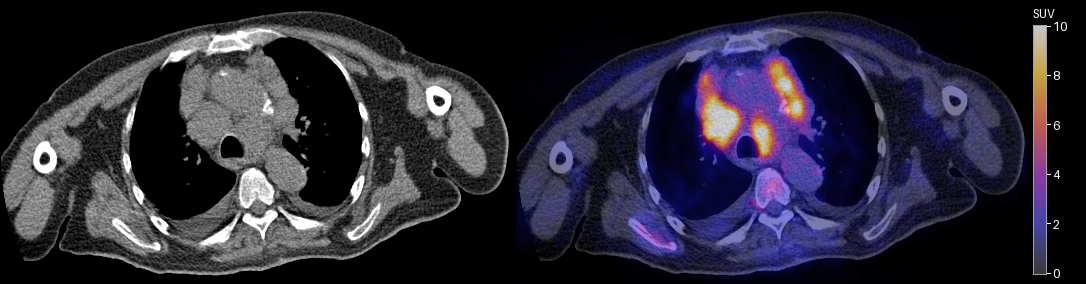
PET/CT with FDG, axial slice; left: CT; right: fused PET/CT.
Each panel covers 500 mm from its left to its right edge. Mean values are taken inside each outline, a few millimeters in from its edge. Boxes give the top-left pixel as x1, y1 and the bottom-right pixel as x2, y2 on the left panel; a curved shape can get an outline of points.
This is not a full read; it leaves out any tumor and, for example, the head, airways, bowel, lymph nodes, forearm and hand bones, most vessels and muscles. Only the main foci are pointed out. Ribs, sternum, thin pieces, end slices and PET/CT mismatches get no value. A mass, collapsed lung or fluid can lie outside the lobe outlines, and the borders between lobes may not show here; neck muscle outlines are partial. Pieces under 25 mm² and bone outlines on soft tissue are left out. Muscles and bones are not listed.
The slice passes through the chest.
Outlined structures:
- Left lower lobe: x1=292 y1=149 x2=360 y2=206; SUVmean 0.7
- Right lower lobe: x1=160 y1=192 x2=220 y2=219
- Left upper lobe: x1=266 y1=40 x2=360 y2=153; SUVmean 0.6
- Right upper lobe: x1=131 y1=64 x2=233 y2=210; SUVmean 0.8
- Aorta: x1=215 y1=72 x2=265 y2=114 and x1=264 y1=146 x2=305 y2=191; SUVmean 2.4
Increased uptake in the chest, near the midline, next to the aorta and the left upper lobe covers x1=249 y1=57 x2=291 y2=123 (peak above SUV 10, the top of the scale). Increased uptake in the chest, right of the midline, next to the right upper lobe covers x1=181 y1=70 x2=229 y2=151 (peak above SUV 10, the top of the scale). A focus of increased uptake lies in the chest, near the midline, next to the aorta, at x1=231 y1=109 x2=262 y2=160; peak above SUV 10, the top of the scale. Focal uptake in the spine, at x1=253 y1=182 x2=260 y2=188: peak SUV 4.7 in this picture.